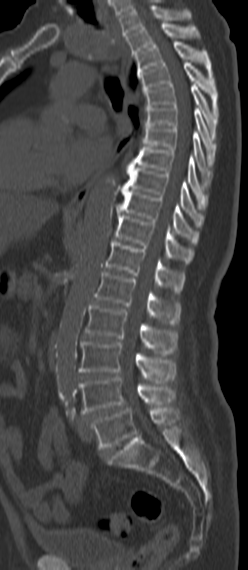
CT, side view through the middle of the spine, bone window.
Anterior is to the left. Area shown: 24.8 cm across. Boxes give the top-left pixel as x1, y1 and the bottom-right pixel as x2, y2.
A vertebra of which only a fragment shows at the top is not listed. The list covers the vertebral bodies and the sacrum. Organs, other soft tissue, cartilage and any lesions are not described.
The vertebral bodies shown are:
- C7: x1=113 y1=0 x2=130 y2=13 (cut by the top edge)
- T1: x1=120 y1=13 x2=140 y2=31
- T2: x1=128 y1=31 x2=149 y2=50
- T3: x1=137 y1=48 x2=160 y2=69
- T4: x1=139 y1=67 x2=169 y2=86
- T5: x1=146 y1=87 x2=175 y2=104
- T6: x1=147 y1=108 x2=177 y2=125
- T7: x1=146 y1=129 x2=177 y2=147
- T8: x1=139 y1=150 x2=172 y2=170
- T9: x1=132 y1=170 x2=168 y2=194
- T10: x1=128 y1=193 x2=160 y2=218
- T11: x1=117 y1=219 x2=153 y2=243
- T12: x1=107 y1=243 x2=144 y2=272
- L1: x1=97 y1=273 x2=135 y2=302
- L2: x1=88 y1=306 x2=126 y2=335
- L3: x1=81 y1=342 x2=120 y2=371
- L4: x1=81 y1=378 x2=121 y2=410
- L5: x1=94 y1=410 x2=135 y2=446
- Sacrum and coccyx: x1=107 y1=429 x2=211 y2=560